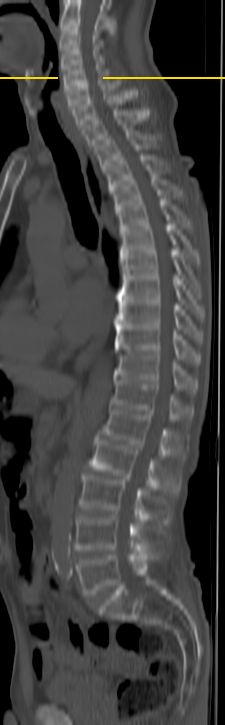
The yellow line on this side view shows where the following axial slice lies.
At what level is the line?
Level: C5.
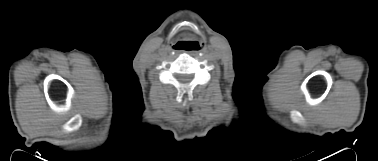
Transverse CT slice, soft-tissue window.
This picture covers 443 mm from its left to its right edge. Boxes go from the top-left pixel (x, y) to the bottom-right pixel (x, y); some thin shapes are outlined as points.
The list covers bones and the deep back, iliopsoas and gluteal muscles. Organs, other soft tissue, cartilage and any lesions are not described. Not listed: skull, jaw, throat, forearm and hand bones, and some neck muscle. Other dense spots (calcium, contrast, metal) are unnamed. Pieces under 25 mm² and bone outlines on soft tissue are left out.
| Structure | Location |
|---|---|
| C5 vertebra | (157, 54) to (212, 101) |
| left humerus | (302, 70) to (332, 104) |
| right humerus | (43, 74) to (73, 112) |
| right scapula | (65, 116) to (79, 129) |